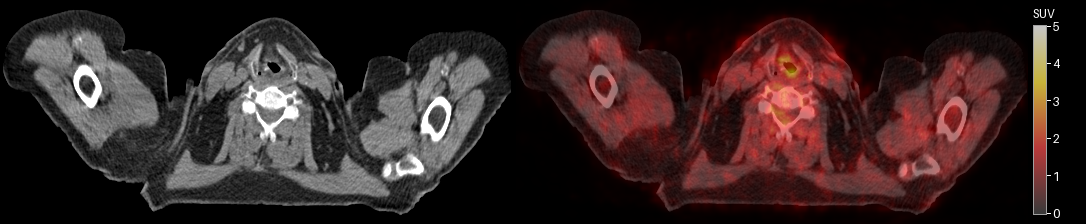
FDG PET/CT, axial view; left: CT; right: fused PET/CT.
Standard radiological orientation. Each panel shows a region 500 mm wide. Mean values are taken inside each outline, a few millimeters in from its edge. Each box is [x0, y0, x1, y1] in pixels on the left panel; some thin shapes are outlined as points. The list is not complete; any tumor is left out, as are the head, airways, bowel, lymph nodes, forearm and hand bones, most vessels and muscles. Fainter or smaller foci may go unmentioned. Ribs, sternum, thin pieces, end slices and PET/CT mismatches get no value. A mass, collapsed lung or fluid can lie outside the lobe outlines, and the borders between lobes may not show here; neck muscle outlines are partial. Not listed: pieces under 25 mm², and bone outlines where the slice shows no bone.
Level of the middle cervical spine.
[{"structure": "left clavicle", "location": "[383, 165, 390, 175]"}, {"structure": "left humerus", "location": "[421, 96, 450, 142]", "uptake": "SUVmean about 1.3"}, {"structure": "right humerus", "location": "[73, 65, 101, 108]", "uptake": "SUVmean about 0.9"}, {"structure": "left scapula", "location": "[396, 154, 423, 175]"}, {"structure": "cervical vertebrae (parts of two levels)", "location": "[244, 86, 300, 108] and [243, 101, 254, 111] and [283, 106, 297, 117] and [243, 107, 254, 113] and [257, 112, 273, 131] and [269, 117, 287, 126] and [269, 130, 274, 140] and [260, 132, 267, 137]", "uptake": "SUVmean about 1.9"}]